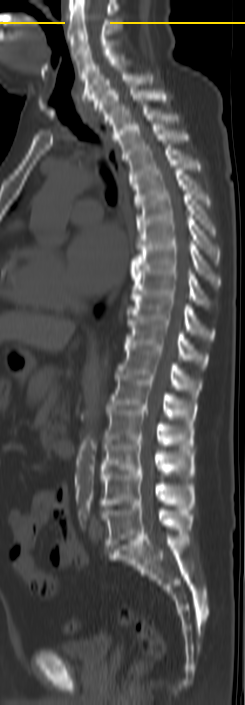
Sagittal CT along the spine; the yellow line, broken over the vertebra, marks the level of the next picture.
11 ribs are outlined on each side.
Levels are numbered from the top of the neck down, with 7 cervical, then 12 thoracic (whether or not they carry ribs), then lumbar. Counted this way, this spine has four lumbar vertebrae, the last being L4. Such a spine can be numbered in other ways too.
Level: C2.
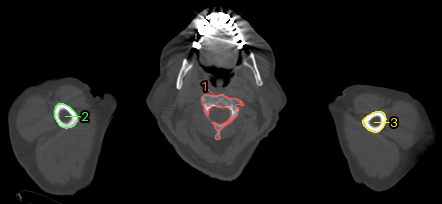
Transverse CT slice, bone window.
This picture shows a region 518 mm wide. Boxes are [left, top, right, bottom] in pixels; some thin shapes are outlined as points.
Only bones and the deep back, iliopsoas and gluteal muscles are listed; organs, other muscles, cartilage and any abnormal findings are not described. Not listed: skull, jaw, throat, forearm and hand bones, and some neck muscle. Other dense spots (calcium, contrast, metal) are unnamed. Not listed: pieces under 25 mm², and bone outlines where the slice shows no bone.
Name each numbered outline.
1: C2 vertebra
2: right humerus
3: left humerus